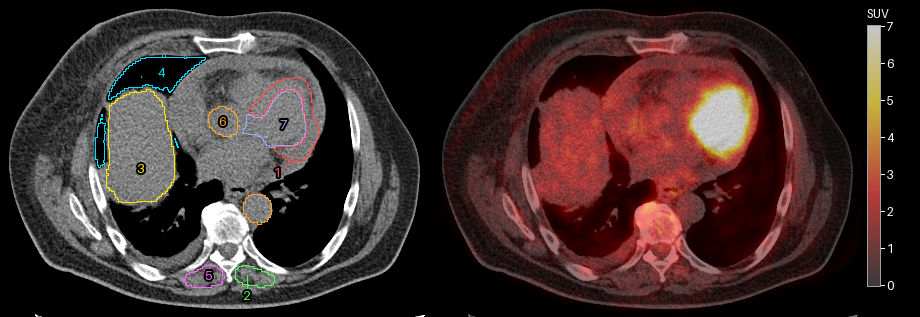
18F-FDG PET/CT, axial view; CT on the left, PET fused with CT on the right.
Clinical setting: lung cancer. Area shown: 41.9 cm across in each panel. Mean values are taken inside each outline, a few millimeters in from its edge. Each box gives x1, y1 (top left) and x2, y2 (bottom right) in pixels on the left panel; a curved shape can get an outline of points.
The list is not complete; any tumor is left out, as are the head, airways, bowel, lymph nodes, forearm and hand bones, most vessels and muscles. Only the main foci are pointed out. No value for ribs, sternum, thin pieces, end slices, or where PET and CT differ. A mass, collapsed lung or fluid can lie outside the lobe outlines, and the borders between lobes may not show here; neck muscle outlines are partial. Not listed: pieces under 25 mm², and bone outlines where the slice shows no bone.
Lower chest and upper abdomen.
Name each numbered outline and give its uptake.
1: myocardium, SUVmean 4.4
2: left deep back muscles, SUVmean 1.1
3: liver, SUVmean 2.1
4: right middle lobe, SUVmean 0.5
5: right deep back muscles, SUVmean 0.9
6: aorta, SUVmean 1.7
7: left ventricle, above SUV 7, the top of the scale
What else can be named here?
Left lower lobe: x1=254 y1=166 x2=351 y2=265 and x1=269 y1=182 x2=280 y2=187; SUVmean 0.6
Right lower lobe: outline 181,154 193,162 194,178 193,182 186,180 182,184 195,189 215,180 221,186 222,196 200,209 197,234 183,248 165,255 153,251 144,253 121,230 112,206 120,205 130,214 147,211 137,223 150,223 151,211 162,206 181,176 177,168 177,158; SUVmean 0.8
Left upper lobe: x1=300 y1=49 x2=351 y2=168; SUVmean 0.6
Left atrium: x1=202 y1=135 x2=267 y2=184; SUVmean 1.9
Right atrium: x1=172 y1=78 x2=210 y2=144; SUVmean 2.2
Right ventricle: x1=220 y1=72 x2=281 y2=108; SUVmean 1.6
Right scapula: outline 71,195 77,199 89,223 98,232 100,238 94,236 73,213 69,202
Sternum: x1=198 y1=36 x2=240 y2=52
Vertebrae (parts of two levels): x1=204 y1=205 x2=235 y2=244 and x1=233 y1=248 x2=243 y2=259 and x1=210 y1=251 x2=222 y2=258 and x1=210 y1=257 x2=243 y2=276
Right ribs: x1=89 y1=168 x2=105 y2=213 and x1=108 y1=228 x2=125 y2=253 and x1=186 y1=243 x2=210 y2=270 and x1=135 y1=265 x2=164 y2=279
Left ribs: x1=348 y1=102 x2=359 y2=150 and x1=343 y1=185 x2=358 y2=216 and outline 345,228 344,238 330,258 311,270 322,261 322,251 334,238 334,235 and outline 249,237 256,250 265,259 286,272 275,272 260,266 245,250
A focus of increased uptake lies in the chest, near the midline, next to the spine and the right lower lobe, at x1=209 y1=197 x2=226 y2=207; peak SUV 3.7 in this picture. At the edge of a vertebra, degenerative change or muscle can take up FDG; infection, inflammation or a tumor can look the same.